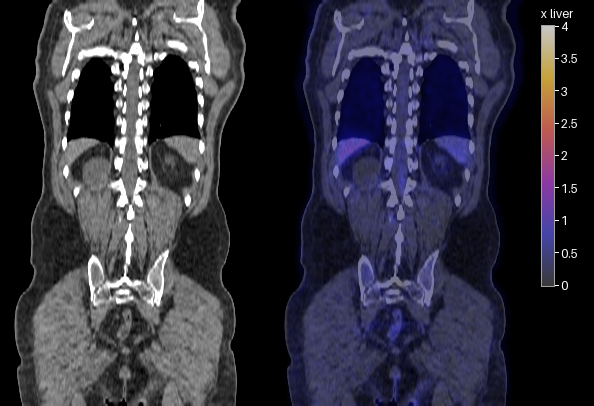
FDG PET/CT, coronal reformat; left: CT; right: fused PET/CT.
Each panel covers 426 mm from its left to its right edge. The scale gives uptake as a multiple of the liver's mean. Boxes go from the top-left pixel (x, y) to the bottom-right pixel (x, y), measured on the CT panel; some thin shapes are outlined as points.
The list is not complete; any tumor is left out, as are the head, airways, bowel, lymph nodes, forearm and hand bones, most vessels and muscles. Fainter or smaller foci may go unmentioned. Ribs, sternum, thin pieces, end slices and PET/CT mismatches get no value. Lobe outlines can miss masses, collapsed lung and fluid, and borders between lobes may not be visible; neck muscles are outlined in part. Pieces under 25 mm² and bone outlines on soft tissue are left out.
The plane lies in the back part of the trunk.
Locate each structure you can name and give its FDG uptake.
On this slice:
Liver: (67, 141) to (96, 161); mean uptake on this slice 1.0 times the whole liver's mean
Left lower lobe: (149, 56) to (198, 143); mean uptake 0.4 times the liver's
Right lower lobe: (67, 59) to (113, 146); mean uptake 0.5 times the liver's
Spleen: (166, 137) to (197, 161); mean uptake 0.7 times the liver's
Left deep back muscles: (130, 197) to (176, 274) and (140, 22) to (160, 52); mean uptake 0.2 times the liver's
Right deep back muscles: (81, 197) to (126, 277) and (111, 22) to (133, 52); mean uptake 0.3 times the liver's
Left gluteus maximus: (144, 278) to (221, 405); mean uptake 0.2 times the liver's
Right gluteus maximus: (34, 269) to (108, 405); mean uptake 0.3 times the liver's
Left gluteus medius: (166, 259) to (179, 289); mean uptake 0.2 times the liver's
Left ilium: (147, 250) to (168, 305); mean uptake 0.4 times the liver's
Right ilium: (88, 256) to (103, 293); mean uptake 0.5 times the liver's
Sacrum: outline (125, 269) (126, 277) (130, 281) (143, 281) (145, 286) (152, 290) (152, 305) (141, 296) (135, 286) (129, 286) (126, 280) (122, 280) (119, 286) (122, 290) (129, 290) (131, 299) (127, 299) (126, 302) (108, 299) (107, 302) (98, 302) (97, 305) (94, 305) (94, 297) (99, 287) (102, 287) (106, 281) (109, 284) (119, 281) (120, 278) (124, 277); mean uptake 0.4 times the liver's
Left scapula: outline (200, 0) (203, 0) (201, 27) (205, 34) (206, 52) (209, 59) (208, 74) (205, 68) (203, 34) (200, 33) (199, 28) (192, 21) (190, 24) (184, 24) (183, 21) (181, 24) (180, 21) (175, 21) (174, 18) (175, 16) (176, 19) (195, 19) (198, 15) (198, 3)
Right scapula: outline (64, 12) (69, 12) (73, 28) (81, 28) (82, 25) (88, 25) (89, 22) (92, 22) (92, 24) (86, 33) (80, 33) (77, 30) (74, 34) (74, 40) (69, 50) (69, 58) (63, 74) (64, 62) (72, 40) (72, 34) (64, 21)
Vertebrae (parts of 15 levels): (133, 19) to (135, 24) and (135, 31) to (137, 40) and (129, 44) to (143, 55) and (114, 50) to (130, 65) and (138, 56) to (151, 65) and (122, 66) to (127, 77) and (139, 69) to (142, 77) and (123, 87) to (125, 93) and (138, 87) to (140, 96) and (122, 103) to (125, 111) and (138, 103) to (140, 115) and (121, 119) to (126, 133) and (136, 119) to (142, 136) and (119, 137) to (125, 152) and (135, 137) to (142, 152) and (118, 159) to (122, 171) and (138, 159) to (142, 171) and (111, 178) to (124, 193) and (136, 178) to (145, 193) and (122, 197) to (126, 205) and (135, 197) to (137, 202) and (117, 197) to (122, 205) and (137, 197) to (141, 205) and (128, 206) to (133, 218) and (125, 225) to (132, 239) and (127, 237) to (130, 252) and (125, 253) to (129, 264)
Right ribs: (78, 47) to (113, 58) and (111, 66) to (119, 74) and (72, 69) to (78, 80) and (115, 78) to (121, 90) and (67, 91) to (72, 102) and (117, 97) to (121, 108) and (65, 112) to (69, 124) and (117, 116) to (121, 124) and (62, 137) to (66, 149) and (115, 137) to (118, 146) and (115, 159) to (116, 165) and (64, 166) to (67, 177) and (74, 187) to (77, 196)
Left ribs: (169, 41) to (186, 52) and (153, 53) to (165, 58) and (189, 62) to (198, 71) and (145, 66) to (151, 74) and (196, 78) to (201, 86) and (142, 81) to (148, 93) and (198, 94) to (203, 105) and (142, 100) to (148, 108) and (198, 116) to (202, 127) and (142, 116) to (146, 124) and (144, 137) to (146, 143) and (200, 141) to (203, 152) and (144, 159) to (147, 168) and (195, 169) to (198, 180) and (185, 197) to (190, 205)